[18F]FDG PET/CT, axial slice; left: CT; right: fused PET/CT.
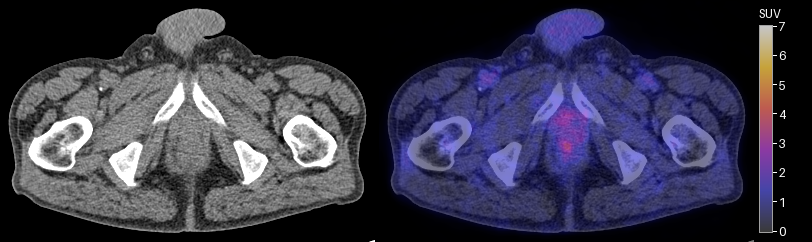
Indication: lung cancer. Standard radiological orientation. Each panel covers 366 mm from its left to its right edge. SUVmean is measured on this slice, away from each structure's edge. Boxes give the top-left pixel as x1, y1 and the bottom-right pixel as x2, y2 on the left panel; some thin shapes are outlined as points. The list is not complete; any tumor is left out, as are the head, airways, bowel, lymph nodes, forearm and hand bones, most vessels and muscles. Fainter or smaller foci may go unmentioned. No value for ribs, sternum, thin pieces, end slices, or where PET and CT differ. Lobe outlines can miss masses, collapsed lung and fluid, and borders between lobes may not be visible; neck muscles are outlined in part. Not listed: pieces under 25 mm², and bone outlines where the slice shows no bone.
The slice passes through the pelvis.
On this slice:
- Left gluteus maximus: x1=207 y1=165 x2=350 y2=218; mean SUV 0.7
- Right gluteus maximus: x1=23 y1=168 x2=171 y2=218; mean SUV 0.6
- Left iliopsoas muscle: x1=278 y1=95 x2=302 y2=115; mean SUV 0.7
- Right iliopsoas muscle: x1=69 y1=87 x2=97 y2=112; mean SUV 0.8
- Left ischium: x1=234 y1=141 x2=266 y2=183; mean SUV 1.1
- Left pubis: outline 194,81 222,116 225,126 217,126 197,106 192,95; mean SUV 1.5
- Right ischium: x1=109 y1=142 x2=142 y2=186; mean SUV 1.1
- Right pubis: x1=154 y1=82 x2=183 y2=123; mean SUV 1.4
- Left femur: x1=283 y1=115 x2=337 y2=167; mean SUV 0.8
- Right femur: x1=29 y1=116 x2=92 y2=170; mean SUV 0.8